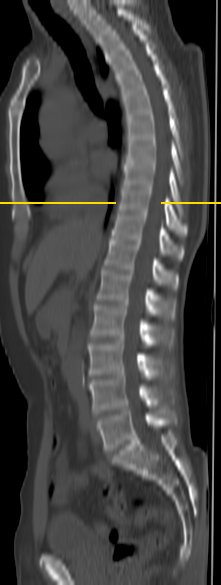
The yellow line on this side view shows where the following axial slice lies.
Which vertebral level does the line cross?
Level: T10.
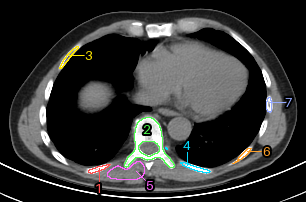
Transverse CT slice, soft-tissue window.
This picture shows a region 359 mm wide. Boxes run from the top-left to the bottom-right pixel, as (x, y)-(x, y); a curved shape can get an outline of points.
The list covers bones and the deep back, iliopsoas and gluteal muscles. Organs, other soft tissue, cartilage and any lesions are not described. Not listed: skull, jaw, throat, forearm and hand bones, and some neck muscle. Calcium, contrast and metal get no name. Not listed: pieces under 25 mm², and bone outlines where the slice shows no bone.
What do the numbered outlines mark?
1: right 10th rib
2: T10 vertebra
3: right 5th rib
4: left 10th rib
5: right deep back muscles
6: left 9th rib
7: left 7th rib
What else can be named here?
Part of T9: (146, 162)-(152, 168)
Left 5th rib: (233, 36)-(252, 53)
Left 6th rib: (262, 70)-(270, 86)
Left 8th rib: (259, 121)-(266, 136)
Right 6th rib: (45, 81)-(51, 99)
Right 7th rib: (40, 107)-(45, 124)
Right 8th rib: (42, 132)-(49, 144)
Right 9th rib: (53, 152)-(66, 164)
Sternum: (145, 24)-(171, 37)
Left deep back muscles: (152, 161)-(193, 180)